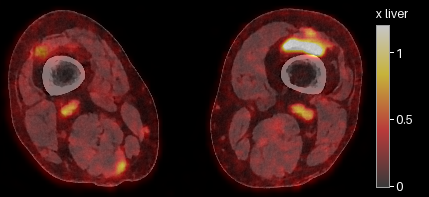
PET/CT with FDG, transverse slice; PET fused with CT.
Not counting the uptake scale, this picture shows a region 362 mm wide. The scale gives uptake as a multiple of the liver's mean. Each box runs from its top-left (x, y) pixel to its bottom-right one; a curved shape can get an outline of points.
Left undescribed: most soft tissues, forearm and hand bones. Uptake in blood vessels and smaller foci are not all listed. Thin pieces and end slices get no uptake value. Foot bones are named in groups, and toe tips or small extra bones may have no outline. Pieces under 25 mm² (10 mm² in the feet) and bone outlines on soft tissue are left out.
The slice passes through the thighs.
Outlined structures:
Left femur: (281, 55) to (326, 94); mean uptake 0.1 times the liver's
Right femur: (41, 55) to (85, 94); mean uptake 0.1 times the liver's
Focal uptake in the left thigh, next to the left femur, at (282, 39) to (323, 55): peak over 1.2 x liver, where the scale ends. Blood vessels and other physiologic uptake can look like this, as can disease.